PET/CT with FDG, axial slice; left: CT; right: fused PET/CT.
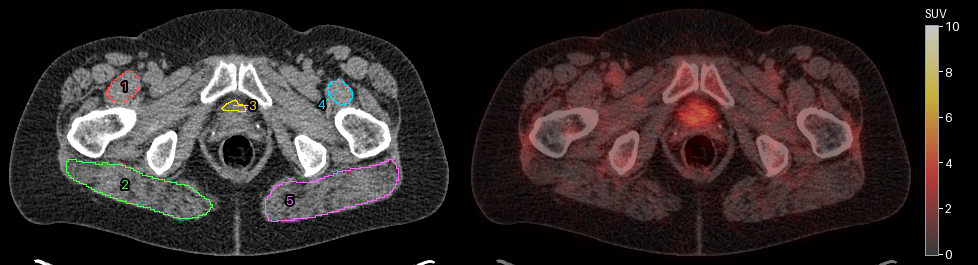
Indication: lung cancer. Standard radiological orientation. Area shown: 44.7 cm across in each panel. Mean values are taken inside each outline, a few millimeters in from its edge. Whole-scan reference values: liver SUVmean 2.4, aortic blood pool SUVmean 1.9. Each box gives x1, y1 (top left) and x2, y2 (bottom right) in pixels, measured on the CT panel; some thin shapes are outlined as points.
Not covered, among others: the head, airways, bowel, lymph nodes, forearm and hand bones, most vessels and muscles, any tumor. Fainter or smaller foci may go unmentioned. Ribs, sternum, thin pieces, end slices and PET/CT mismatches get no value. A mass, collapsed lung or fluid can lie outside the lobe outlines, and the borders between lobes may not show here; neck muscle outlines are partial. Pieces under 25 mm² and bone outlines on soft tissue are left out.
The slice passes through the pelvis.
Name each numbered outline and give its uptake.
1: right iliopsoas, SUVmean about 1.0
2: right gluteus maximus, SUVmean about 0.6
3: urinary bladder
4: left iliopsoas, SUVmean about 0.9
5: left gluteus maximus, SUVmean about 0.7
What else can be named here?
Left ischium: x1=294 y1=135 x2=326 y2=175; SUVmean about 1.4
Left pubic bone: x1=239 y1=62 x2=272 y2=109; SUVmean about 1.9
Right pubic bone: x1=200 y1=59 x2=235 y2=103; SUVmean about 1.9
Right ischium: x1=146 y1=131 x2=176 y2=174; SUVmean about 1.5
Left femur: x1=334 y1=107 x2=390 y2=157; SUVmean about 0.7
Right femur: x1=67 y1=106 x2=136 y2=157; SUVmean about 0.8
Increased uptake in or close to the urinary bladder lies at x1=224 y1=115 x2=235 y2=123 and x1=236 y1=109 x2=246 y2=118; brightest of these: peak SUV 4.7 in this picture.